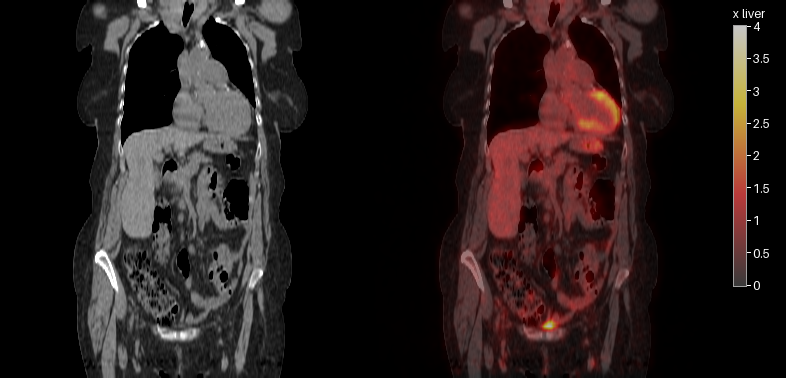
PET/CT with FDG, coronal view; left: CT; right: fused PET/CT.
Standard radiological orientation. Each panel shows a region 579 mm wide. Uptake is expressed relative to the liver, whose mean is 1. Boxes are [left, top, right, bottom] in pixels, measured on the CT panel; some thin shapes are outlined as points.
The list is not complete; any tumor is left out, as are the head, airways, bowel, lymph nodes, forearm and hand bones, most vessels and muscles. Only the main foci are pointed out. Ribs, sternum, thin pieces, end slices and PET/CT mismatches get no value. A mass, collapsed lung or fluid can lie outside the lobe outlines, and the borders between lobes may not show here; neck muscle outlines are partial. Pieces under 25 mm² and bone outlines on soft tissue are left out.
The plane lies in the middle of the trunk.
Anatomy and uptake:
Urinary bladder: [179, 325, 182, 327]
Gallbladder: [155, 169, 160, 186]
Liver: outline 155,128 181,128 182,131 195,131 196,134 220,134 220,136 208,136 207,140 204,136 203,140 199,140 194,146 188,146 184,155 179,155 178,150 174,149 173,143 161,147 162,158 159,161 157,158 151,159 154,172 154,208 151,212 153,221 151,222 150,233 148,236 129,236 125,228 122,227 122,191 125,190 125,184 128,180 128,162 125,158 124,144 126,137 129,137 130,134 135,134 136,131 154,131; mean uptake on this slice 1.0 times the whole liver's mean
Right lower lobe: [122, 109, 170, 143]; mean uptake 0.2 times the liver's
Right middle lobe: [124, 84, 179, 115]; mean uptake 0.2 times the liver's
Left upper lobe: [203, 19, 255, 102]; mean uptake 0.2 times the liver's
Right upper lobe: [125, 22, 183, 93]; mean uptake 0.2 times the liver's
Pancreas: outline 191,153 203,153 204,156 209,156 212,161 201,161 195,174 191,174 181,184 180,190 177,190 175,186 176,175 182,171; mean uptake 0.8 times the liver's
Stomach: [203, 134, 236, 152]; mean uptake 1.2 times the liver's
Left thyroid lobe: [192, 3, 201, 21]
Right thyroid lobe: [174, 0, 182, 21]; mean uptake 0.6 times the liver's
Myocardium: outline 215,91 238,91 247,100 251,121 250,127 245,133 236,133 235,136 232,136 231,133 220,133 219,130 212,130 211,127 207,127 204,121 204,109 207,109 209,118 216,125 220,125 221,128 228,128 229,131 240,131 241,128 245,127 247,121 245,106 237,96 217,96; peak uptake 2.9 times the liver's mean
Right atrium: [172, 91, 201, 127]; mean uptake 0.8 times the liver's
Left ventricle: [204, 94, 246, 130]; mean uptake 1.2 times the liver's
Aorta: [189, 47, 208, 71] and [193, 78, 208, 96]; mean uptake 0.8 times the liver's
Right femoral artery: [130, 316, 132, 327]
Portal and splenic vein: [164, 147, 170, 152]
Pulmonary artery: [201, 59, 226, 86]; mean uptake 0.8 times the liver's
Right gluteus medius: [92, 278, 101, 302]
Right gluteus minimus: [100, 269, 110, 299]
Left iliopsoas: [243, 294, 248, 308]
Right iliopsoas: [114, 281, 127, 318]; mean uptake 0.4 times the liver's
Left ilium: [249, 269, 262, 286]
Left pubic bone near the pubic tubercle: [180, 328, 195, 340]
Right ilium: outline 99,250 104,250 109,259 116,281 116,290 112,286 105,269 101,265 97,265 95,261 96,253; mean uptake 0.6 times the liver's
Right pubic bone near the pubic tubercle: [158, 328, 175, 340]
Left clavicle: [236, 0, 243, 5]
Right clavicle: [138, 0, 145, 8]
Right ribs: [149, 22, 157, 27] and [135, 34, 140, 40] and [127, 47, 129, 52] and [124, 66, 127, 71] and [122, 84, 124, 93] and [120, 100, 123, 108] and [118, 116, 121, 124] and [119, 141, 122, 155]
Left ribs: [215, 19, 225, 24] and [234, 31, 239, 36] and [244, 44, 247, 49] and [248, 59, 252, 68] and [253, 78, 256, 86] and [256, 97, 258, 105] and [256, 116, 261, 124] and [256, 144, 261, 152]